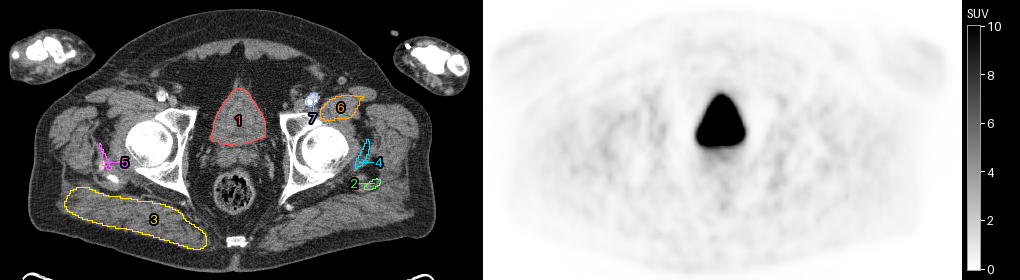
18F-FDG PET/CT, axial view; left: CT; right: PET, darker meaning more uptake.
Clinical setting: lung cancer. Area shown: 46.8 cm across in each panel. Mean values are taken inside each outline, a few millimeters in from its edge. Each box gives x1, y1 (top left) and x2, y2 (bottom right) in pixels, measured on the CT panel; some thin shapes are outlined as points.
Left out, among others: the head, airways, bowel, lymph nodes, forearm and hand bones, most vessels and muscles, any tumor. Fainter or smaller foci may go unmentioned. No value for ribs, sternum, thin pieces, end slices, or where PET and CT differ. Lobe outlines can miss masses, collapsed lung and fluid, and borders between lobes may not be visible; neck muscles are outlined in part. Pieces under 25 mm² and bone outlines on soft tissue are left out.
Pelvic level.
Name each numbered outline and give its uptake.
1: urinary bladder, peak over SUV 10, where the scale ends
2: left gluteus medius
3: right gluteus maximus, SUVmean about 0.7
4: left gluteus minimus
5: right gluteus minimus
6: left iliopsoas, SUVmean about 1.1
7: left external iliac or femoral artery
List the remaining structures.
Right external iliac or femoral artery: x1=156 y1=90 x2=166 y2=100
Left external iliac or femoral vein: x1=293 y1=98 x2=305 y2=111
Right external iliac or femoral vein: x1=167 y1=95 x2=177 y2=105
Left gluteus maximus: x1=263 y1=187 x2=403 y2=249; SUVmean about 0.7
Right gluteus medius: x1=62 y1=144 x2=106 y2=185; SUVmean about 1.2
Right iliopsoas: x1=110 y1=92 x2=155 y2=114; SUVmean about 0.8
Left hip bone around the acetabulum: x1=279 y1=112 x2=332 y2=202; SUVmean about 1.3
Right hip bone around the acetabulum: x1=139 y1=109 x2=197 y2=195; SUVmean about 1.2
Coccyx or lowest sacrum: x1=226 y1=236 x2=248 y2=246
Left femur: x1=302 y1=125 x2=348 y2=172; SUVmean about 0.7
Right femur: x1=125 y1=120 x2=172 y2=166 and x1=105 y1=173 x2=119 y2=184; SUVmean about 0.9